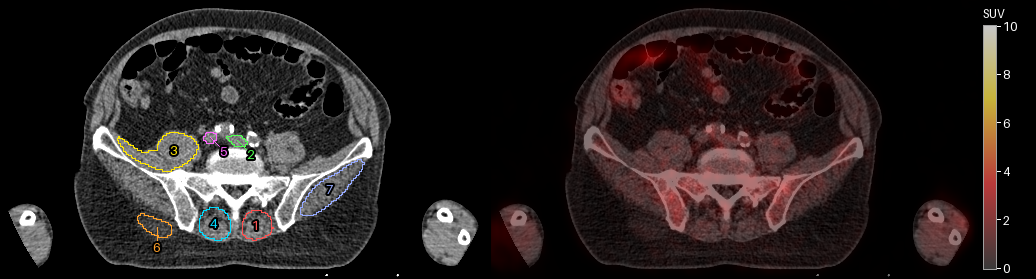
FDG PET/CT, axial slice; left: CT; right: fused PET/CT.
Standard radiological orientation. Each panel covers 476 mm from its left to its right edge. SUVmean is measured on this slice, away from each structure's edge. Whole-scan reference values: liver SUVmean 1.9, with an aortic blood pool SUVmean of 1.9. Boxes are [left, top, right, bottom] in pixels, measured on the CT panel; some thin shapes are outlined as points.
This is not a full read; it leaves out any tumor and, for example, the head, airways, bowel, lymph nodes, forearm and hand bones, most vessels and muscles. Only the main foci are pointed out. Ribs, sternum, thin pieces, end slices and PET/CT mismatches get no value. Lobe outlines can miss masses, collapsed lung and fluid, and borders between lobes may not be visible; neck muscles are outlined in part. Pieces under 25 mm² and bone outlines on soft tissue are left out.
The slice passes through the pelvis.
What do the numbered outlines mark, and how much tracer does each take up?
1: left deep back muscles, SUVmean about 0.7
2: left iliac vein
3: right iliopsoas, SUVmean about 0.9
4: right deep back muscles, SUVmean about 0.8
5: right common iliac vein
6: right gluteus maximus, SUVmean about 0.4
7: left gluteus medius, SUVmean about 0.7
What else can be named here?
Left iliac artery: [246, 132, 261, 146]
Right common iliac artery: [214, 122, 233, 134]
Right gluteus medius: outline 102,152 161,188 170,201 170,211 155,211 129,194 98,160 98,153; SUVmean about 0.8
Left psoas: [266, 133, 302, 164]; SUVmean about 0.9
Left iliacus: outline 349,142 353,144 348,152 330,166 308,172 294,171 299,165 319,156 330,155; SUVmean about 0.7
Left ilium: outline 362,138 370,139 370,157 357,158 311,183 294,210 293,223 282,231 275,220 275,210 292,176 324,172 344,159; SUVmean about 1.6
Right ilium: outline 100,125 107,128 126,155 152,172 179,170 179,180 198,212 190,232 180,228 175,220 174,205 161,181 101,147 94,147 92,138; SUVmean about 1.7
Sacrum: [180, 170, 288, 221]; SUVmean about 1.7
Vertebra: [211, 148, 256, 160]